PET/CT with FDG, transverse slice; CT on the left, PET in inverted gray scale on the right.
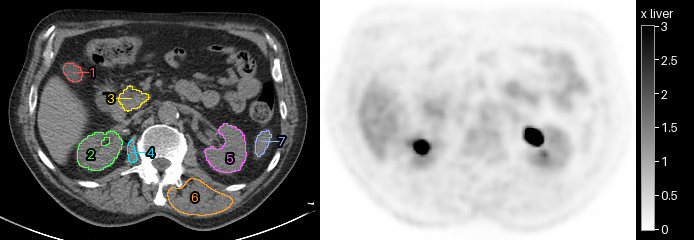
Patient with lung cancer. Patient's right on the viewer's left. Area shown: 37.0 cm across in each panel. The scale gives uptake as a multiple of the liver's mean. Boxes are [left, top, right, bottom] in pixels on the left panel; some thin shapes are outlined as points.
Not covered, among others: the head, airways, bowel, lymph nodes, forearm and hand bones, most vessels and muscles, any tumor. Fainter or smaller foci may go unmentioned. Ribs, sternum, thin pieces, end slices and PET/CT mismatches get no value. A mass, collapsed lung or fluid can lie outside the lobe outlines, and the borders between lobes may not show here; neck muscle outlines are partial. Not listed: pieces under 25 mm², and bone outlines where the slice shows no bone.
Abdomen.
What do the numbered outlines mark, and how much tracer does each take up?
1: gallbladder
2: right kidney, mean uptake 1.7 times the liver's
3: pancreas, mean uptake 0.6 times the liver's
4: right psoas
5: left kidney, mean uptake 1.0 times the liver's
6: left deep back muscles, mean uptake 0.4 times the liver's
7: spleen
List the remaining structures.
Liver: [37, 76, 86, 163]; mean uptake on this slice 1.0 times the whole liver's mean
Aorta: [158, 103, 178, 122]; mean uptake 0.8 times the liver's
Inferior vena cava: [133, 111, 142, 117]
Right deep back muscles: [88, 178, 152, 211]; mean uptake 0.3 times the liver's
Left psoas: [187, 142, 195, 164]
Vertebrae (parts of two levels): [122, 125, 185, 186] and [149, 172, 156, 181] and [164, 173, 172, 183] and [155, 188, 164, 204]; mean uptake 0.7 times the liver's
Right ribs: [29, 88, 36, 110] and [39, 151, 52, 168] and [79, 182, 97, 186]
Left ribs: [280, 105, 286, 117] and [268, 153, 279, 170] and [227, 185, 245, 190]
Increased uptake in or close to the left kidney lies at [204, 128, 223, 146]; peak above 3 times the liver's mean, the top of the scale. On PET there is increased uptake at [92, 139, 110, 155], in or next to the right kidney (peak above 3 times the liver's mean, the top of the scale).